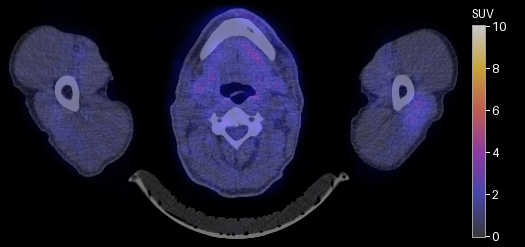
18F-FDG PET/CT, axial slice; PET fused with CT.
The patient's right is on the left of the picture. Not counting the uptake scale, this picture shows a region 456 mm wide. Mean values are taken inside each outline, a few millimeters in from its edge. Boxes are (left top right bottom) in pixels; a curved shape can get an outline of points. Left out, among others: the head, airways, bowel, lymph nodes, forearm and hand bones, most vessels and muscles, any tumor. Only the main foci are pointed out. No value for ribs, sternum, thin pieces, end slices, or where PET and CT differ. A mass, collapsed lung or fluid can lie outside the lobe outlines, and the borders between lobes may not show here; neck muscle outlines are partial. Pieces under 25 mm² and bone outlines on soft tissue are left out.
Level of the upper cervical spine.
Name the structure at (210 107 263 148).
Cervical vertebra, SUVmean 1.7.
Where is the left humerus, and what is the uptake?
At (392 75 412 110); SUVmean 0.9.
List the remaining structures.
Right humerus: (55 75 79 111); SUVmean 0.8
There is a focus of increased uptake at the level of the upper neck, over 4 cm in front of the spine (peak SUV 3.4 in this picture), at (244 45 260 62).